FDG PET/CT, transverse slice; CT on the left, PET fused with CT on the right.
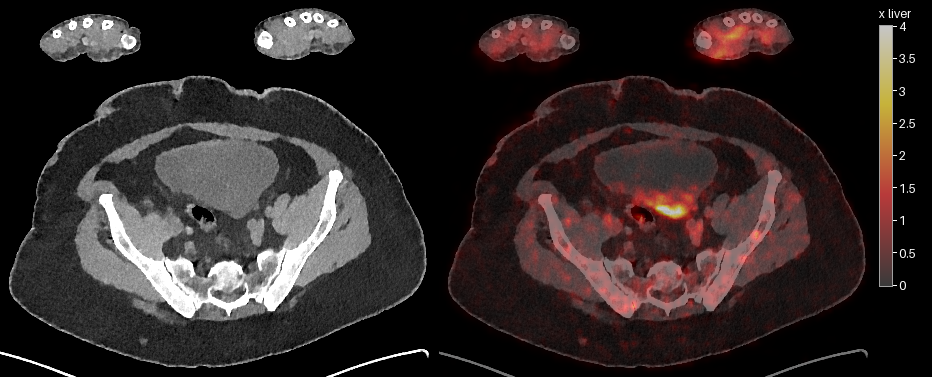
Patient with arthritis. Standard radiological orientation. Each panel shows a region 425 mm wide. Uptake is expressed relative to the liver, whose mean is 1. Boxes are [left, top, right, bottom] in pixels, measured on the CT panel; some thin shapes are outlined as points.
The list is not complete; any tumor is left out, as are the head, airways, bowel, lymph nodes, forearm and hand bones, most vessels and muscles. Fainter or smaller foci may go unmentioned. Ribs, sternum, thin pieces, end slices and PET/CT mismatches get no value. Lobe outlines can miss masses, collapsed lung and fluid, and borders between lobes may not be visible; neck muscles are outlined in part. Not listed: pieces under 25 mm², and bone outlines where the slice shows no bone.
The slice passes through the pelvis.
Urinary bladder, [157, 140, 277, 210], peak uptake 3.8 times the liver's mean. Right iliac artery: [166, 212, 176, 221]. Left iliac vein: [251, 221, 264, 237]. Right iliac vein at [171, 219, 182, 232]. The left deep back muscles are at [237, 304, 259, 315]. Right deep back muscles, [200, 306, 224, 320], mean uptake 0.4 times the liver's. Right gluteus maximus: outline 134,299 172,313 172,322 165,322 150,312 133,305 131,301. Left gluteus medius outline 351,192 359,196 364,206 367,230 364,246 332,271 309,285 300,285 300,273 311,256 345,226 346,198: mean uptake 0.4 times the liver's. The right gluteus medius is at [77, 232, 158, 298], mean uptake 0.4 times the liver's. Left gluteus minimus: [333, 189, 345, 232]. Right gluteus minimus, outline 96,212 101,212 104,216 108,234 121,258 109,251 100,238 94,225, mean uptake 0.2 times the liver's. The left iliopsoas is at [268, 175, 329, 246], mean uptake 0.3 times the liver's. The right iliopsoas is at [117, 201, 170, 257], mean uptake 0.4 times the liver's. The left ilium is at outline 330,171 342,174 335,188 334,222 306,258 288,294 276,308 269,309 264,298 280,276 284,255 299,246 320,219, mean uptake 0.7 times the liver's. Right ilium outline 103,194 111,195 114,210 131,242 147,257 163,261 174,285 193,306 191,316 183,316 172,308 138,266 118,250 112,237 111,221 98,200: mean uptake 0.7 times the liver's. Sacrum, [166, 252, 282, 316], mean uptake 0.6 times the liver's.
On PET there is increased uptake at [216, 196, 247, 217], in or next to the urinary bladder (peak above 4 times the liver's mean, the top of the scale).
A focus of increased uptake lies in or next to an arm or hand, at [287, 32, 298, 38]; peak uptake 2.5 times the liver's mean.